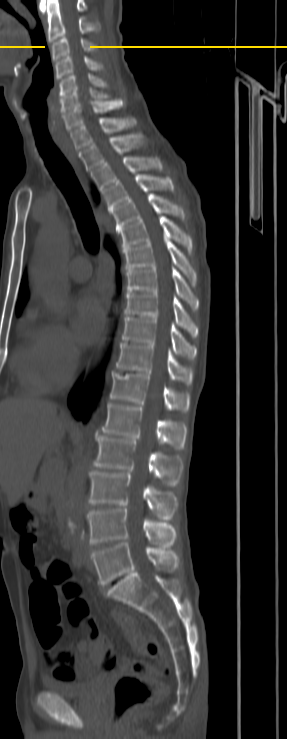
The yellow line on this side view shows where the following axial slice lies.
The line runs through the body of C3.
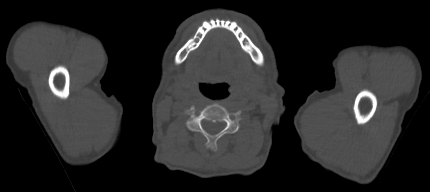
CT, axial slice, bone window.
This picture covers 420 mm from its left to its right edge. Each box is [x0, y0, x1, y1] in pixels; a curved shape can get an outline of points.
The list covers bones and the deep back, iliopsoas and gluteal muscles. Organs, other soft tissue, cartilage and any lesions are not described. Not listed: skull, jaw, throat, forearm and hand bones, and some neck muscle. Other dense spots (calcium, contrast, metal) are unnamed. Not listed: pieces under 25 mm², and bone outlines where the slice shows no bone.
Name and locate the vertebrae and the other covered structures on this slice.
The C3 vertebra is at [186, 104, 239, 150]. The left humerus is at [353, 88, 377, 124]. Right humerus at [48, 64, 69, 99].